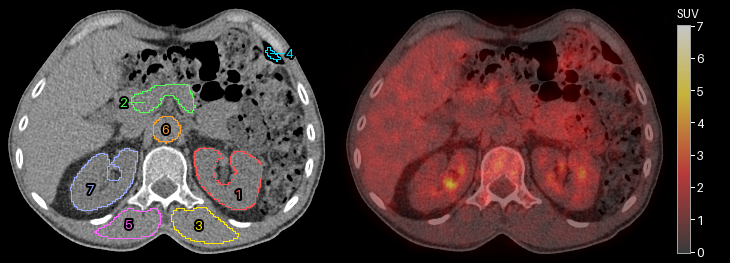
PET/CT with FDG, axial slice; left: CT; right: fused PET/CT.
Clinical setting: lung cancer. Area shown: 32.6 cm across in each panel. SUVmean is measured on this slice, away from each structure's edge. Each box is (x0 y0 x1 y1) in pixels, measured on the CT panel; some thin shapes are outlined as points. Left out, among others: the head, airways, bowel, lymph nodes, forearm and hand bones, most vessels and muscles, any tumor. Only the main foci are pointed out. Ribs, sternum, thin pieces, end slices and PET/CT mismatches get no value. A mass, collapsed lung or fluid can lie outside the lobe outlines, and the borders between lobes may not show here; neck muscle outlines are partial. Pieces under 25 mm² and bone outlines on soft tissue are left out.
Abdomen.
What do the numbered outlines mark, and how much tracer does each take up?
1: left kidney, SUVmean 1.9
2: pancreas, SUVmean 1.4
3: left deep back muscles, SUVmean 0.7
4: left upper lobe
5: right deep back muscles, SUVmean 0.7
6: aorta, SUVmean 1.2
7: right kidney, SUVmean 1.8
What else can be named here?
Left adrenal gland: (188 120 203 135)
Gallbladder: (88 111 98 119)
Liver: (24 30 146 201); SUVmean 1.6
Inferior vena cava: (121 114 146 138); SUVmean 1.5
Vertebra: (128 147 203 209); SUVmean 2.3
Right ribs: (33 79 44 96) and (20 116 27 129) and (16 148 21 165) and (32 193 45 207) and (90 215 110 223)
Left ribs: (298 84 307 103) and (307 125 314 139) and (306 159 312 175) and (285 196 297 210) and (231 221 250 226)
Increased uptake in or close to the right kidney lies at (108 180 116 187); peak SUV 4.7 in this picture.